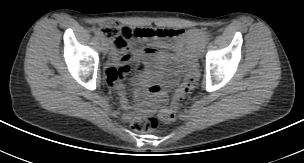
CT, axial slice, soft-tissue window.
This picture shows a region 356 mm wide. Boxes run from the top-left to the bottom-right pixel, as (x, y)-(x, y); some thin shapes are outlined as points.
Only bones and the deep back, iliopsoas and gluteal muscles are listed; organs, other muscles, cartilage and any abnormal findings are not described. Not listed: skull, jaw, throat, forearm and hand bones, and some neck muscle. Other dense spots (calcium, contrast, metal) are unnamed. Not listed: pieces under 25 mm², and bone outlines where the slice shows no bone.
Pelvic level.
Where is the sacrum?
Outline (125, 130) (136, 135) (151, 135) (161, 138) (171, 136) (156, 144) (143, 141) (142, 144) (138, 145) (137, 141).
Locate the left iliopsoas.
At (210, 20)-(244, 49).
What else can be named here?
Right iliopsoas: (62, 18)-(99, 51)
Left gluteus minimus: outline (250, 33) (254, 34) (254, 63) (239, 81) (228, 86) (243, 61) (245, 41)
Right gluteus medius: (26, 30)-(57, 87)
Right gluteus maximus: outline (29, 79) (45, 88) (97, 107) (124, 131) (126, 137) (122, 138) (88, 121) (44, 107) (33, 95)
Left ilium: (207, 32)-(242, 91)
Left gluteus maximus: outline (271, 86) (267, 101) (254, 110) (219, 121) (191, 134) (181, 132) (190, 119) (215, 103)
Left gluteus medius: (229, 31)-(277, 93)
Right gluteus minimus: outline (51, 27) (57, 31) (58, 53) (73, 81) (62, 76) (49, 61) (45, 44)
Right ilium and acetabulum: (64, 29)-(97, 89)